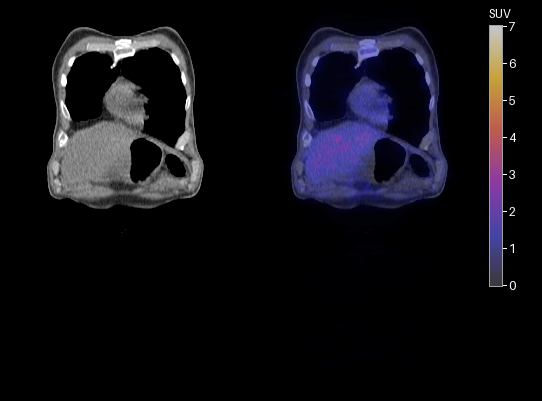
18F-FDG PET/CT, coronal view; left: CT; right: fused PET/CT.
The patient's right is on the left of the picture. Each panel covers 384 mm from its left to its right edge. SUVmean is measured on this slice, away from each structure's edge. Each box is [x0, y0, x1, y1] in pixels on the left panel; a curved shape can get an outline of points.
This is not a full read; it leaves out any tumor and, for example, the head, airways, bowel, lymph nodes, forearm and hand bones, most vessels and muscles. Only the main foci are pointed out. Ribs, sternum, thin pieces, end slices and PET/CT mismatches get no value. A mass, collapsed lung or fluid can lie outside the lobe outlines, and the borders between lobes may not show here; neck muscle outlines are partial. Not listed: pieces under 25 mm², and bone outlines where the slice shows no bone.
The plane lies in the front part of the trunk.
| Structure | Location | Uptake |
|---|---|---|
| liver | [60, 122, 137, 190] | SUVmean 1.6 |
| right middle lobe | [65, 75, 115, 119] | SUVmean 0.3 |
| right upper lobe | [67, 52, 119, 80] | SUVmean 0.3 |
| stomach | [128, 137, 162, 183] | SUVmean 0.3 |
| myocardium | [142, 97, 148, 115] | - |
| right ventricle | [104, 82, 143, 121] | SUVmean 1.2 |
| sternum | [113, 39, 133, 61] | - |
| right ribs | [68, 58, 73, 65] and [60, 75, 64, 85] and [60, 101, 68, 117] and [58, 133, 66, 145] | - |
| left ribs | [172, 54, 178, 63] and [181, 75, 185, 83] and [186, 97, 188, 108] | - |